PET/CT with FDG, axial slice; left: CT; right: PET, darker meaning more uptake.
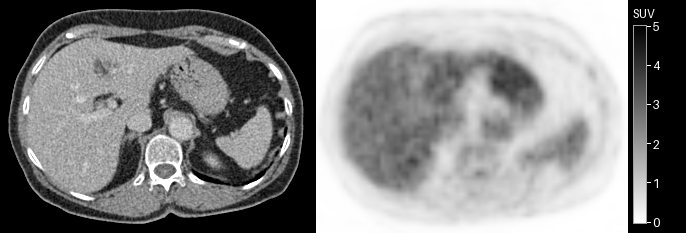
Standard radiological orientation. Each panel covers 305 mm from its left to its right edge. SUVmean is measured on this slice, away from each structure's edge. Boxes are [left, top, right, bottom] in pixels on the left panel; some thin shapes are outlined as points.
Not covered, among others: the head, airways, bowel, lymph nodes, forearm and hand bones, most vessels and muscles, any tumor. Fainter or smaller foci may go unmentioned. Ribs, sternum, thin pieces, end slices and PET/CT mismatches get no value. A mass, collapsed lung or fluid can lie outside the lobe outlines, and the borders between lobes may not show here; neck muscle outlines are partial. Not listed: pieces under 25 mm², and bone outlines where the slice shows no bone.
Abdomen.
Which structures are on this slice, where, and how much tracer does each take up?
Right adrenal gland at [122, 132, 141, 146]. Left kidney: [206, 155, 218, 166]. The liver is at [26, 38, 193, 192], SUVmean 2.6. Left lower lobe: [196, 173, 212, 180] and [254, 172, 262, 179]. The spleen is at [216, 106, 272, 168], SUVmean 2.1, below the liver. Stomach [171, 55, 229, 115]: SUVmean 3.2, above the liver. Aorta, [170, 116, 193, 140], SUVmean 2.5, similar to the liver. The inferior vena cava is at [126, 112, 150, 131], SUVmean 2.2, below the liver. Portal and splenic vein at outline 108,98 113,98 116,101 115,108 96,120 85,122 80,119 80,115 87,115 99,107 105,107. Left deep back muscles [173, 184, 233, 206]: SUVmean 0.9. Right deep back muscles, [102, 187, 162, 211], SUVmean 1.0. The vertebra is at [145, 135, 184, 189], SUVmean 1.7. The right ribs are at [33, 58, 44, 72] and [23, 98, 28, 114] and [28, 149, 42, 169] and [134, 174, 143, 186] and [71, 192, 93, 199]. The left ribs are at [270, 66, 281, 79] and [285, 100, 292, 114] and [280, 136, 289, 155] and [188, 174, 202, 183] and [243, 178, 261, 188].